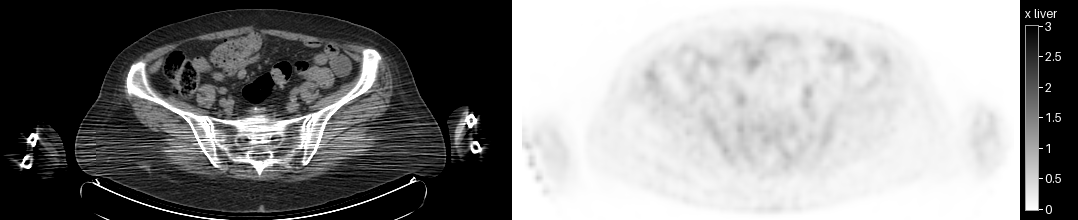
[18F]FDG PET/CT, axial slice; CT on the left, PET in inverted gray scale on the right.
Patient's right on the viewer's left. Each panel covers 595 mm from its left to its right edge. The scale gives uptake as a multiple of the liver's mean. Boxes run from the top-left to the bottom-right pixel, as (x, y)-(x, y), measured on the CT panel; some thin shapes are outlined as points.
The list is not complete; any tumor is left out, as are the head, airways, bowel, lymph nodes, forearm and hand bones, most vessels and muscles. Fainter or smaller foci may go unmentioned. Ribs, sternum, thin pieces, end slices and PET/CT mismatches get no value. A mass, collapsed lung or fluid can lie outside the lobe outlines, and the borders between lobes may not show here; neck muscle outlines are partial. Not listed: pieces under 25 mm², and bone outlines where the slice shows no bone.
The slice passes through the pelvis.
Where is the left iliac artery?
At (290, 89)-(297, 99).
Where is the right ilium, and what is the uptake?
Outline (139, 62) (144, 65) (147, 87) (156, 96) (180, 110) (202, 117) (207, 122) (219, 160) (218, 167) (204, 153) (191, 126) (183, 117) (158, 103) (129, 94) (127, 77) (131, 68); mean uptake 0.6 times the liver's.
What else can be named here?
Right gluteus medius: (131, 99)-(196, 145); mean uptake 0.4 times the liver's
Right iliacus: (166, 98)-(203, 114)
Left gluteus maximus: outline (356, 128) (364, 128) (366, 131) (369, 143) (364, 149) (319, 174) (302, 176) (327, 146); mean uptake 0.3 times the liver's
Left deep back muscles: (267, 167)-(286, 177)
Left ilium: outline (365, 50) (373, 50) (379, 56) (370, 86) (328, 118) (315, 152) (303, 164) (303, 134) (309, 117) (336, 103) (356, 87) (363, 76); mean uptake 0.5 times the liver's
Left gluteus medius: outline (383, 76) (389, 81) (389, 97) (383, 111) (347, 127) (324, 142) (324, 132) (334, 116) (369, 96); mean uptake 0.3 times the liver's
Left iliac vein: (287, 101)-(298, 111)
Sacrum: (202, 113)-(311, 174) and (254, 108)-(258, 112); mean uptake 0.5 times the liver's
Right deep back muscles: (230, 165)-(255, 179); mean uptake 0.3 times the liver's
Right iliac vein: (219, 99)-(230, 108)
Right iliac artery: (219, 88)-(226, 94)
Right psoas: (197, 86)-(216, 106); mean uptake 0.4 times the liver's
Right gluteus maximus: (163, 140)-(211, 175); mean uptake 0.3 times the liver's
Left iliopsoas: (298, 78)-(359, 109); mean uptake 0.3 times the liver's